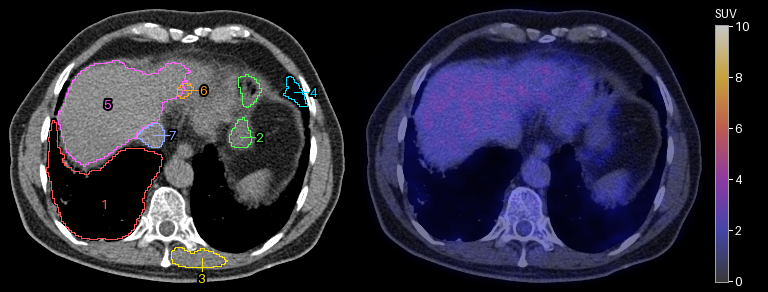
18F-FDG PET/CT, axial slice; left: CT; right: fused PET/CT.
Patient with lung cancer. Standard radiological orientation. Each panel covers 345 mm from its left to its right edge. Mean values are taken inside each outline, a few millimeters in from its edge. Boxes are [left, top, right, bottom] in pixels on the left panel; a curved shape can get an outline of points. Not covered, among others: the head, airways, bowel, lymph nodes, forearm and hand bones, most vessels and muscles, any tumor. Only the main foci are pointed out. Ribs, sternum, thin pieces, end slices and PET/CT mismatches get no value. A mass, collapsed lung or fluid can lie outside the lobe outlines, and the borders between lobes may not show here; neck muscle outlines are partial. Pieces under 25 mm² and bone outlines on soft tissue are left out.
Lower chest and upper abdomen.
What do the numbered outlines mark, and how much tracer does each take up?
1: lower lobe of the right lung, mean SUV 0.6
2: stomach with its contents
3: left paraspinal muscles, mean SUV 0.8
4: upper lobe of the left lung
5: liver, mean SUV 2.4
6: right ventricle
7: IVC, mean SUV 1.7
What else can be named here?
Lower lobe of the left lung: [191, 128, 308, 252] and [300, 107, 308, 126]; mean SUV 0.7
Spleen: [238, 170, 268, 196]
Heart muscle: [192, 97, 231, 133]
Aorta: [165, 159, 193, 187]; mean SUV 1.8
Right paraspinal muscles: [109, 244, 161, 264]; mean SUV 0.9
Vertebrae (parts of two levels): [140, 187, 194, 250] and [162, 247, 168, 266]; mean SUV 1.9
Right ribs: [54, 65, 73, 93] and [41, 117, 48, 141] and [41, 165, 47, 192] and [126, 218, 147, 239] and [57, 222, 87, 244]
Left ribs: [300, 77, 314, 115] and [309, 137, 314, 162] and [297, 188, 307, 210] and [186, 218, 204, 244] and [251, 234, 281, 255]